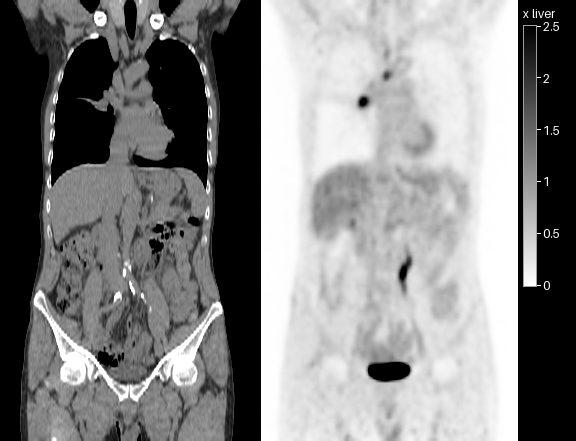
[18F]FDG PET/CT, coronal slice; CT on the left, PET in inverted gray scale on the right.
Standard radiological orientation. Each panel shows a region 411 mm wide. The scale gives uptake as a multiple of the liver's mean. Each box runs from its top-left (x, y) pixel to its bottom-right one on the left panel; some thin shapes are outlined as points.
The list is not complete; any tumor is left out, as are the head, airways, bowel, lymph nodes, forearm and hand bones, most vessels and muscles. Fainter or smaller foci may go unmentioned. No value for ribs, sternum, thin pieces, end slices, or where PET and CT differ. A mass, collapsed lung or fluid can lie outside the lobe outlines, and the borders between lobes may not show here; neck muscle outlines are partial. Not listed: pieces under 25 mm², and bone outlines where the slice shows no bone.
The plane lies in the middle of the trunk.
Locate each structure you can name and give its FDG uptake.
| Structure | Location | Uptake |
|---|---|---|
| urinary bladder | (109, 366) to (145, 377) | peak over 2.5 x liver, where the scale ends |
| liver | (50, 166) to (110, 243) and (118, 166) to (132, 196) | mean uptake on this slice 1.1 times the whole liver's mean |
| left lower lobe | outline (192, 125) (205, 125) (205, 162) (207, 163) (205, 187) (204, 181) (198, 172) (193, 171) (192, 168) (186, 168) (185, 165) (138, 165) (135, 162) (135, 156) (141, 156) (142, 160) (151, 160) (152, 163) (160, 163) (161, 160) (165, 160) (168, 153) (173, 149) (176, 138) (179, 138) (180, 134) (184, 134) | mean uptake 0.2 times the liver's |
| right lower lobe | (52, 97) to (113, 184) | mean uptake 0.1 times the liver's |
| right middle lobe | (106, 106) to (112, 112) | - |
| left upper lobe | (146, 41) to (207, 137) | mean uptake 0.2 times the liver's |
| right upper lobe | (59, 38) to (117, 99) | mean uptake 0.2 times the liver's |
| pancreas | (150, 203) to (179, 221) | mean uptake 0.7 times the liver's |
| spleen | (179, 169) to (204, 215) | mean uptake 0.7 times the liver's |
| stomach | (140, 169) to (181, 202) | mean uptake 0.9 times the liver's |
| left thyroid lobe | (137, 0) to (147, 24) | mean uptake 0.5 times the liver's |
| right thyroid lobe | (112, 0) to (123, 27) | mean uptake 0.5 times the liver's |
| myocardium | outline (157, 122) (162, 122) (163, 125) (167, 125) (170, 128) (173, 140) (164, 159) (146, 159) (145, 155) (141, 155) (138, 152) (138, 144) (141, 144) (146, 150) (158, 150) (165, 140) (165, 131) (158, 127) | - |
| left atrium | (122, 106) to (153, 143) | mean uptake 0.7 times the liver's |
| right atrium | (111, 125) to (129, 149) | mean uptake 0.6 times the liver's |
| left ventricle | (142, 125) to (164, 149) | mean uptake 0.7 times the liver's |
| aorta | (122, 191) to (139, 246) and (125, 63) to (148, 83) | mean uptake 0.8 times the liver's |
| left iliac artery | outline (130, 278) (134, 278) (136, 281) (138, 290) (141, 294) (143, 294) (145, 299) (148, 300) (148, 306) (146, 306) (146, 303) (141, 296) (137, 296) (136, 293) (132, 293) (129, 284) and (149, 313) to (158, 340) | - |
| right iliac artery | outline (118, 291) (121, 294) (121, 299) (118, 303) (118, 306) (114, 306) (113, 309) (108, 309) (107, 312) (102, 312) (101, 315) (99, 315) (99, 310) (103, 310) (104, 307) (109, 307) | - |
| left external iliac vein | (154, 341) to (162, 356) | - |
| left common iliac vein | (122, 285) to (126, 293) | - |
| right iliac vein | (92, 322) to (100, 349) | - |
| right common iliac vein | (111, 285) to (115, 290) | - |
| inferior vena cava | (102, 141) to (128, 271) | mean uptake 0.7 times the liver's |
| pulmonary artery | (122, 81) to (151, 96) | mean uptake 0.8 times the liver's |
| left gluteus medius | (210, 322) to (225, 368) | mean uptake 0.3 times the liver's |
| right gluteus medius | (28, 319) to (43, 374) | mean uptake 0.3 times the liver's |
| left gluteus minimus | (201, 325) to (215, 371) | mean uptake 0.2 times the liver's |
| right gluteus minimus | (42, 316) to (55, 365) | mean uptake 0.3 times the liver's |
| left iliopsoas | outline (146, 281) (153, 281) (153, 284) (156, 285) (161, 294) (167, 310) (171, 332) (175, 332) (176, 328) (181, 328) (182, 325) (192, 325) (193, 322) (199, 322) (202, 316) (205, 316) (204, 321) (195, 328) (195, 331) (185, 340) (182, 340) (174, 349) (164, 349) (162, 341) (155, 331) (147, 299) and (184, 385) to (198, 406) | mean uptake 0.3 times the liver's |
| right iliopsoas | outline (91, 272) (96, 272) (100, 278) (101, 290) (98, 315) (96, 316) (96, 321) (93, 322) (88, 349) (81, 349) (65, 331) (62, 331) (58, 322) (51, 315) (51, 310) (54, 310) (59, 316) (64, 316) (65, 319) (70, 319) (71, 322) (78, 322) (80, 325) (83, 321) (83, 294) (87, 278) and (59, 388) to (71, 406) | mean uptake 0.4 times the liver's |
| left ilium, acetabulum and pubic bone | outline (212, 303) (219, 303) (222, 312) (212, 318) (205, 328) (200, 343) (195, 350) (194, 359) (180, 359) (178, 365) (170, 369) (170, 374) (166, 381) (162, 381) (161, 377) (152, 377) (143, 393) (137, 399) (131, 399) (130, 385) (140, 385) (141, 382) (145, 382) (161, 360) (167, 356) (167, 353) (175, 350) (176, 347) (180, 347) (190, 335) (193, 335) (196, 328) (199, 328) (209, 315) | mean uptake 0.4 times the liver's |
| right ilium, acetabulum and pubic bone | outline (37, 291) (41, 291) (43, 294) (47, 312) (58, 327) (61, 328) (63, 334) (74, 344) (77, 344) (78, 347) (88, 350) (108, 377) (112, 378) (113, 382) (116, 382) (117, 385) (124, 385) (127, 388) (125, 399) (119, 399) (118, 394) (115, 393) (112, 387) (109, 387) (104, 377) (88, 377) (86, 368) (82, 368) (81, 365) (72, 365) (66, 359) (62, 359) (50, 322) (44, 313) (34, 306) (34, 297) | mean uptake 0.5 times the liver's |
| left clavicle | (151, 13) to (162, 27) | - |
| right clavicle | (94, 13) to (105, 24) | - |
| left femur | (172, 363) to (197, 387) | mean uptake 0.2 times the liver's |
| right femur | (60, 360) to (85, 384) and (51, 438) to (56, 440) | mean uptake 0.3 times the liver's |
| right ribs | (86, 31) to (97, 40) and (68, 50) to (72, 58) and (58, 72) to (62, 80) and (53, 94) to (57, 102) and (51, 113) to (54, 124) and (50, 131) to (54, 140) and (48, 150) to (52, 165) and (48, 175) to (50, 187) and (47, 200) to (49, 212) and (48, 228) to (50, 237) | - |
| left ribs | (160, 31) to (175, 40) and (189, 47) to (194, 52) and (200, 66) to (205, 74) and (205, 88) to (208, 96) and (208, 106) to (211, 118) and (206, 128) to (210, 140) and (207, 150) to (211, 165) and (206, 181) to (209, 193) and (206, 210) to (208, 218) | - |
A focus of increased uptake lies in the chest, right of the midline, next to the right lower lobe and the right upper lobe, at (97, 97) to (108, 105); peak over 2.5 x liver, where the scale ends.
There is increased uptake outside the named organs at (138, 260) to (148, 280) (peak over 2.5 x liver, where the scale ends).